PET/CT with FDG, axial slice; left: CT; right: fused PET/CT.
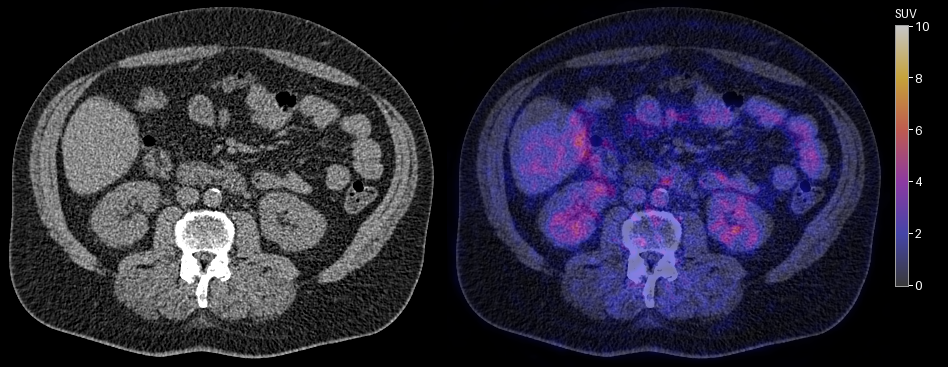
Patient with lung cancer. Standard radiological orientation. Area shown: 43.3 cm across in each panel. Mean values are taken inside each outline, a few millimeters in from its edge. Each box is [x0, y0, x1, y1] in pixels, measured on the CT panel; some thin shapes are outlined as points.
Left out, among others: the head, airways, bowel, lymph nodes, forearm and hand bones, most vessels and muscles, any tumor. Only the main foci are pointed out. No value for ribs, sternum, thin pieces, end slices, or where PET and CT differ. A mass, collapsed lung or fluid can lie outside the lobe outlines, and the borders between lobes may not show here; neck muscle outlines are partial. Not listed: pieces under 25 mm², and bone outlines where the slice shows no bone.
Abdominal level.
Left kidney, [260, 192, 325, 250], mean SUV 2.8. The right kidney is at [92, 180, 159, 245], mean SUV 2.9. The liver is at [63, 97, 139, 193], mean SUV 2.1 outside the focus. Aorta, [203, 188, 222, 205], mean SUV 2.8. The IVC is at [177, 186, 199, 204], mean SUV 2.4. The left paraspinal muscles are at [212, 268, 289, 318], mean SUV 1.5. Right paraspinal muscles, [120, 268, 194, 316], mean SUV 1.3. The left psoas muscle is at [233, 212, 259, 256], mean SUV 1.4. The right psoas muscle is at [153, 206, 179, 255], mean SUV 1.6. Vertebrae (parts of two levels), [177, 211, 232, 279] and [187, 263, 197, 281] and outline 212,265 216,265 222,275 213,275 206,280 206,304 203,307 198,302 195,293 198,283 204,276 207,276 207,269, mean SUV 1.9.
Increased uptake in or close to the left kidney lies at [277, 235, 281, 240], [282, 225, 295, 234] and [290, 207, 295, 215]; highest among them: SUV up to 5.2 here. Increased uptake in or close to the right kidney lies at [108, 215, 116, 222], [122, 221, 132, 236] and [148, 185, 157, 193]; brightest of these: SUV up to 4.7 here.
There is a focus of increased uptake at the edge of the liver (SUV up to 5.3 here), at [127, 129, 142, 158].